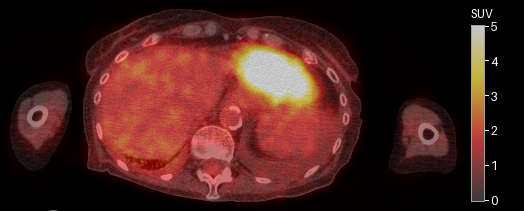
PET/CT with FDG, axial slice; PET fused with CT.
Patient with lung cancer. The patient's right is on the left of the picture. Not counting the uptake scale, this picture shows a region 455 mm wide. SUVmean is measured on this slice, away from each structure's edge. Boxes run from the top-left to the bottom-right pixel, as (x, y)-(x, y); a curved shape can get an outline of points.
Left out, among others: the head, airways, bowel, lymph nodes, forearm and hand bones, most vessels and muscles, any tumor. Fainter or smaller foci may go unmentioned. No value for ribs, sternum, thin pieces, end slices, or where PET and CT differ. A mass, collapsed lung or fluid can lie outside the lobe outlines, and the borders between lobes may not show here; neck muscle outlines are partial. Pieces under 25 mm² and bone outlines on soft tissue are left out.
The slice passes through the abdomen.
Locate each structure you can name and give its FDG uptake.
Structures:
- Liver: (102, 47)-(233, 156); SUVmean 1.9
- Spleen: (258, 109)-(320, 153); SUVmean 1.8
- Myocardium: (287, 63)-(309, 92); peak above SUV 5, the top of the scale
- Left ventricle: (291, 77)-(316, 101); SUVmean 4.6
- Right ventricle: (253, 55)-(288, 88); above SUV 5, the top of the scale
- Aorta: (219, 106)-(242, 128); SUVmean 1.6
- Inferior vena cava: (187, 94)-(209, 114); SUVmean 1.6
- Left deep back muscles: (221, 177)-(260, 196); SUVmean 0.9
- Right deep back muscles: (173, 174)-(206, 193); SUVmean 0.9
- Left humerus: (418, 123)-(438, 144); SUVmean 0.6
- Right humerus: (27, 105)-(47, 127); SUVmean 0.6
- Vertebrae (parts of two levels): (192, 126)-(234, 159) and (223, 167)-(231, 180) and (201, 174)-(226, 199)
- Right ribs: (142, 34)-(157, 45) and (115, 50)-(128, 62) and (99, 74)-(108, 83) and (93, 92)-(100, 103) and (96, 124)-(101, 139) and (118, 160)-(128, 170) and (161, 174)-(171, 179)
- Left ribs: (304, 50)-(317, 63) and (327, 69)-(339, 82) and (340, 94)-(346, 105) and (343, 114)-(348, 123) and (333, 138)-(340, 153) and (304, 166)-(317, 177) and (255, 177)-(268, 182)